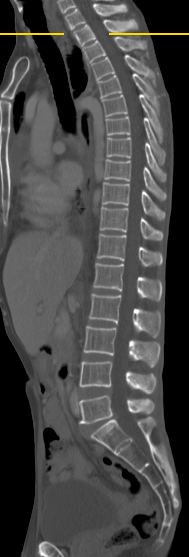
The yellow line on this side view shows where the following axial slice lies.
The line crosses the T2 vertebral body.
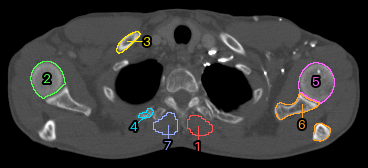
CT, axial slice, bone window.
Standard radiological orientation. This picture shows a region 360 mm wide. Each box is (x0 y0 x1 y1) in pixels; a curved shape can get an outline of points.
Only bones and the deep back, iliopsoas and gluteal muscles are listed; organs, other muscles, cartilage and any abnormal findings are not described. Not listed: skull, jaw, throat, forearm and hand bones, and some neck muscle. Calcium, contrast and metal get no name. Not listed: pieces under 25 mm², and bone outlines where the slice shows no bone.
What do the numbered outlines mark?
1: left deep back muscles
2: right humerus
3: right clavicle
4: right 3rd rib
5: left humerus
6: left scapula
7: right deep back muscles
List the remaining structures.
T2 vertebra: (167 68 197 92) and (166 101 178 112)
Part of T3: (189 96 212 120) and (153 107 165 120) and (166 98 175 103)
Left 1st rib: (236 64 251 74)
Left 2nd rib: (255 88 261 101)
Left 3rd rib: outline 201,93 219,111 243,118 235,123 230,123 214,116 203,102
Right 1st rib: (113 59 128 71)
Right 2nd rib: (104 87 112 100)
Left clavicle: (219 32 245 54)
Right scapula: (45 85 90 115) and (38 119 56 140)